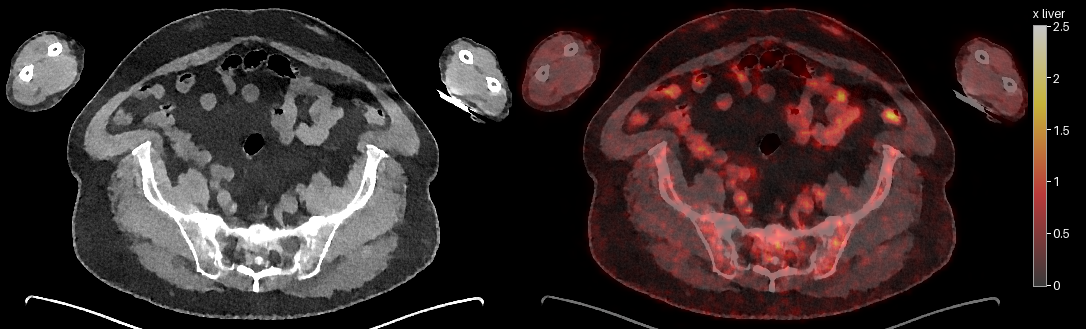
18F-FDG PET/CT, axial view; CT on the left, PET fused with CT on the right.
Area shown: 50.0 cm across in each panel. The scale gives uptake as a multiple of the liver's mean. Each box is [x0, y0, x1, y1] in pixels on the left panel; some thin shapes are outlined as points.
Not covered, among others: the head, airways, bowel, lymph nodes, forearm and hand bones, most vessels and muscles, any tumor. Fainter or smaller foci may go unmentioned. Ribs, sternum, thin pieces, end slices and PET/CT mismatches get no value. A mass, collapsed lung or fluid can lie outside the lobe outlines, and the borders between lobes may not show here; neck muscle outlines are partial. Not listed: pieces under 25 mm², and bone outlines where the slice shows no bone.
Pelvis.
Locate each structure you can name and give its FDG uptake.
Outlined structures:
- Left iliac artery: [297, 185, 303, 193]
- Right iliac artery: [211, 180, 219, 188]
- Left iliac vein: [283, 197, 297, 213]
- Right iliac vein: [217, 191, 230, 205]
- Left deep back muscles: [263, 277, 288, 290]; mean uptake 0.3 times the liver's
- Right deep back muscles: [224, 271, 250, 288]; mean uptake 0.3 times the liver's
- Left gluteus maximus: [308, 239, 394, 295]; mean uptake 0.2 times the liver's
- Right gluteus maximus: [131, 242, 202, 288]; mean uptake 0.3 times the liver's
- Left gluteus medius: outline 389,168 396,169 400,177 402,208 399,218 377,235 331,258 329,248 338,232 375,201; mean uptake 0.2 times the liver's
- Right gluteus medius: [112, 185, 187, 253]; mean uptake 0.3 times the liver's
- Right gluteus minimus: outline 131,163 136,163 139,169 143,196 157,211 144,207 135,196 129,173
- Left iliopsoas: [301, 149, 367, 214]; mean uptake 0.2 times the liver's
- Right iliopsoas: [154, 160, 208, 211]; mean uptake 0.2 times the liver's
- Left ilium: outline 368,144 384,151 384,157 375,168 374,189 366,203 338,225 318,272 299,278 299,254 312,239 313,217 337,213 355,198 364,180; mean uptake 0.7 times the liver's
- Right ilium: outline 146,141 149,141 149,160 155,184 163,198 184,213 205,216 206,239 217,267 215,278 196,269 195,257 175,220 147,198 143,170 132,153 133,148; mean uptake 0.6 times the liver's
- Sacrum: [207, 216, 311, 291]; mean uptake 0.5 times the liver's